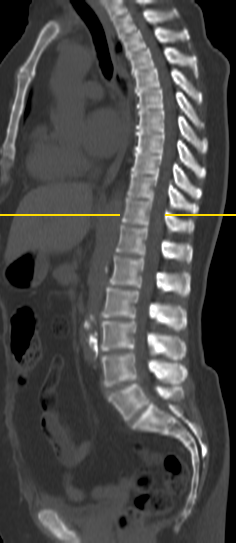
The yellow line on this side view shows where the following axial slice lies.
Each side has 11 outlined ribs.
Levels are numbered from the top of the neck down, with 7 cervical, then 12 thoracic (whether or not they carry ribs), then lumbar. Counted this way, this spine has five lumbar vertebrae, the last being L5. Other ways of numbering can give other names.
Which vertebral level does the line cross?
The line runs through the body of T11.
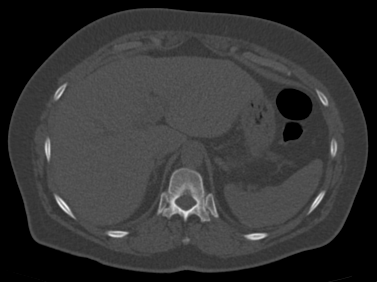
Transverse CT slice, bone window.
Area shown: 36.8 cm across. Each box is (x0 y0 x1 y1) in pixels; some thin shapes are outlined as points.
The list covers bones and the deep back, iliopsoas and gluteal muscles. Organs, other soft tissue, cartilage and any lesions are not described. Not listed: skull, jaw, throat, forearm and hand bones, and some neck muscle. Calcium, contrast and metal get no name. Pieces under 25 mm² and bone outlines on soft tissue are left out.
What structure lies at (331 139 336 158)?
Left rib 8.
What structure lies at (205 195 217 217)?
Left rib 11.
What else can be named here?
Right rib 11: (157 194 168 213)
Left rib 10: (243 233 265 240)
Left paraspinal muscles: (191 222 241 253)
T11: (163 168 208 221)
Right rib 7: (54 84 65 100)
Right rib 8: (45 137 50 163)
Right paraspinal muscles: (123 219 181 250)
Right rib 9: (55 194 76 220)
Right rib 10: (108 231 128 237)
Left rib 9: (306 191 324 215)
Left rib 7: (316 90 327 106)